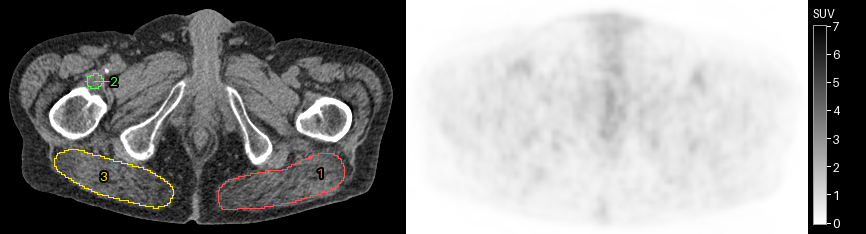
PET/CT with FDG, axial slice; CT on the left, PET in inverted gray scale on the right.
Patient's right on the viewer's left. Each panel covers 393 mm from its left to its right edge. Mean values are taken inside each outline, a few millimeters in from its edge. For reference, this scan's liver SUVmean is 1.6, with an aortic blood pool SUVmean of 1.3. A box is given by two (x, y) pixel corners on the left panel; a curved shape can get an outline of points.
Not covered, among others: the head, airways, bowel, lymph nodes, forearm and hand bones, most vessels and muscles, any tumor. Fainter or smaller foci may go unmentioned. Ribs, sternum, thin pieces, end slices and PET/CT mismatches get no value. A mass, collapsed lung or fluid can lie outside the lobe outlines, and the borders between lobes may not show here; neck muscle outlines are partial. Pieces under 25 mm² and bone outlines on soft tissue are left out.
Pelvis.
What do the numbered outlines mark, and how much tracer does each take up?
1: left gluteus maximus, SUVmean 0.6
2: right iliopsoas
3: right gluteus maximus, SUVmean 0.6
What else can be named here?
Left inferior pubic (ischiopubic) ramus and ischium: outline (227, 86) (240, 96) (252, 125) (269, 139) (272, 151) (264, 162) (251, 162) (245, 152) (244, 132) (228, 103); SUVmean 0.9
Right inferior pubic (ischiopubic) ramus and ischium: outline (181, 81) (184, 81) (183, 94) (153, 135) (152, 154) (144, 160) (131, 157) (122, 143) (122, 133) (155, 115) (173, 87); SUVmean 0.9
Left femur: (296, 97)-(351, 141); SUVmean 0.7
Right femur: (49, 87)-(106, 139); SUVmean 0.8